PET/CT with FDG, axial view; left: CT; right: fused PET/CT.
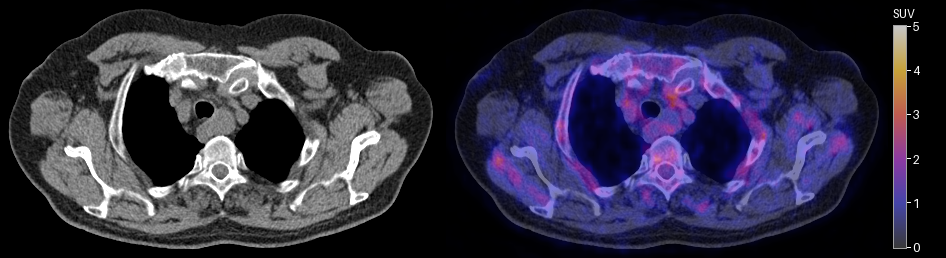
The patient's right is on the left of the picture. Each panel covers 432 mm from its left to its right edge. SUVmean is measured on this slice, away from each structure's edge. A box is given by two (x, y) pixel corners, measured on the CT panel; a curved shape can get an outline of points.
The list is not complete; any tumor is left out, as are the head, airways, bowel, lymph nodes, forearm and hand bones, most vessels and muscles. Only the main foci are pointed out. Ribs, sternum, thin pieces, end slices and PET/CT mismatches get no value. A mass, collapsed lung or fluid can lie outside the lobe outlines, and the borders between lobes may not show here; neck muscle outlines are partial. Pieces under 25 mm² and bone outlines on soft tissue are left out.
Thoracic level.
| Structure | Location | Uptake |
|---|---|---|
| left upper lobe | (236, 101)-(302, 180) | SUVmean 0.4 |
| right upper lobe | (123, 76)-(201, 185) | SUVmean 0.4 |
| left thyroid lobe | (216, 108)-(226, 112) | - |
| left deep back muscles | (228, 186)-(262, 214) | SUVmean 0.9 |
| right deep back muscles | (182, 187)-(216, 214) | SUVmean 1.1 |
| left clavicle | (228, 76)-(249, 93) | SUVmean 1.6 |
| right clavicle | (182, 78)-(194, 86) | - |
| left scapula | outline (370, 130) (376, 131) (379, 139) (359, 153) (350, 181) (355, 191) (367, 196) (350, 204) (348, 183) (339, 176) (330, 185) (318, 183) (307, 189) (301, 204) (293, 210) (290, 204) (304, 190) (345, 169) (352, 141) | SUVmean 0.8 |
| right scapula | outline (67, 146) (87, 147) (96, 174) (108, 186) (116, 190) (125, 187) (125, 190) (145, 197) (152, 204) (154, 213) (149, 214) (147, 204) (125, 190) (109, 197) (105, 216) (87, 211) (86, 206) (97, 206) (105, 195) (86, 162) (65, 152) | SUVmean 0.9 |
| sternum | (184, 53)-(252, 82) | - |
| vertebrae (parts of two levels) | (203, 136)-(233, 149) and outline (231, 147) (235, 150) (236, 169) (247, 179) (245, 182) (231, 185) (222, 198) (205, 183) (185, 189) (186, 181) (203, 171) (206, 155) (215, 155) | SUVmean 1.5 |
| right ribs | (145, 62)-(170, 78) and outline (131, 70) (133, 74) (125, 92) (121, 115) (122, 157) (109, 137) (109, 127) (120, 87) and (191, 156)-(200, 172) and (180, 179)-(185, 184) and (150, 186)-(170, 195) | - |
| left ribs | (259, 70)-(293, 109) and (300, 141)-(318, 165) and (238, 155)-(243, 166) and (279, 181)-(296, 191) | - |